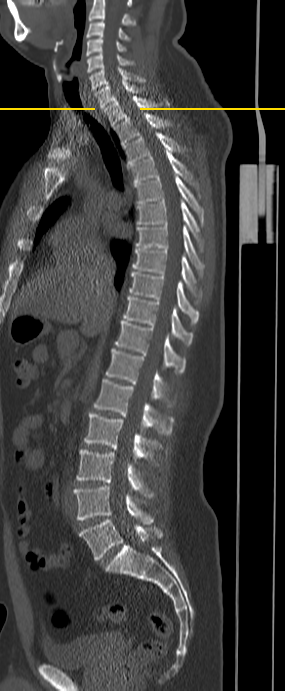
Sagittal CT along the spine; the yellow line, broken over the vertebra, marks the level of the next picture.
Level: T1.
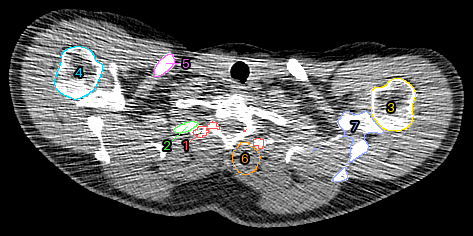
Transverse CT slice, soft-tissue window.
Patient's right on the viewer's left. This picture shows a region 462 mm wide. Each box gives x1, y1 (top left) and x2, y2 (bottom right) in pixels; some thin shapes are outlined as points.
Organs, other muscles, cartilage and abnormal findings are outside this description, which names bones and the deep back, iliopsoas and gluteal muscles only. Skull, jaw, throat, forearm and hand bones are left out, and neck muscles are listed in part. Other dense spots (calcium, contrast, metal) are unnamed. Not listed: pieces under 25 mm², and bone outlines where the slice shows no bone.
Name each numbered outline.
1: T2
2: right rib 2
3: left humerus
4: right humerus
5: right clavicle
6: left paraspinal muscles
7: left scapula
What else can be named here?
T1: x1=217 y1=99 x2=251 y2=123 and x1=226 y1=126 x2=254 y2=148 and x1=210 y1=129 x2=228 y2=140
Left rib 1: x1=253 y1=108 x2=286 y2=125
Left rib 2: x1=266 y1=139 x2=274 y2=142
Right rib 1: x1=175 y1=99 x2=216 y2=107
Left clavicle: x1=287 y1=59 x2=306 y2=81
Right scapula: outline 111,63 117,67 124,104 112,112 102,110 99,113 108,117 101,133 109,161 103,161 96,156 100,142 87,124 87,118 94,110 75,101 96,88 108,91 113,87 114,77 108,69
Right paraspinal muscles: x1=192 y1=136 x2=220 y2=169